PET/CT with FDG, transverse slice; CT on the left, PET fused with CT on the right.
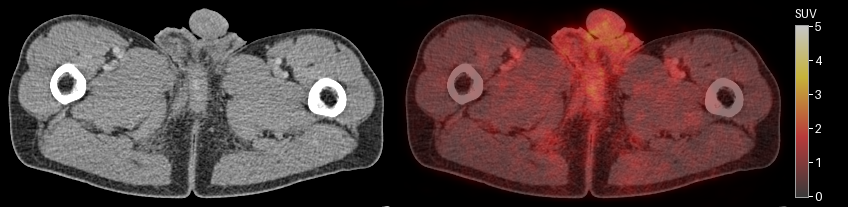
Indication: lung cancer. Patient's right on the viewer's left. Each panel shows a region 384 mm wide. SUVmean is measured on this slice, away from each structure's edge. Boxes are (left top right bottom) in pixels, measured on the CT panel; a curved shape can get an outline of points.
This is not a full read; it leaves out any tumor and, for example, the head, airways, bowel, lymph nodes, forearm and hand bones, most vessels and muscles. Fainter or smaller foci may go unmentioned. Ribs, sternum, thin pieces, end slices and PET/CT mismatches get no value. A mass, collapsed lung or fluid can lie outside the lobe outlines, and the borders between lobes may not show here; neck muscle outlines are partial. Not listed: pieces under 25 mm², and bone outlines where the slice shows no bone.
Upper thighs.
Left gluteus maximus, (216 128 352 184), SUVmean 0.8. The right gluteus maximus is at (43 120 167 183), SUVmean 0.7. Left femur, (308 78 346 117), SUVmean 0.5. The right femur is at (50 64 85 104), SUVmean 0.6.